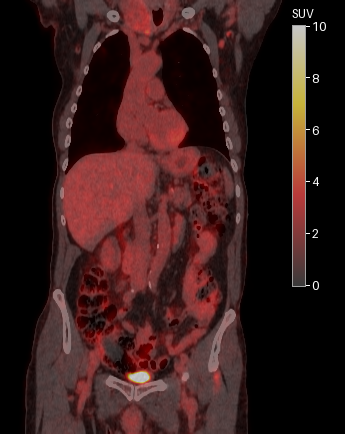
FDG PET/CT, coronal reformat; fused image.
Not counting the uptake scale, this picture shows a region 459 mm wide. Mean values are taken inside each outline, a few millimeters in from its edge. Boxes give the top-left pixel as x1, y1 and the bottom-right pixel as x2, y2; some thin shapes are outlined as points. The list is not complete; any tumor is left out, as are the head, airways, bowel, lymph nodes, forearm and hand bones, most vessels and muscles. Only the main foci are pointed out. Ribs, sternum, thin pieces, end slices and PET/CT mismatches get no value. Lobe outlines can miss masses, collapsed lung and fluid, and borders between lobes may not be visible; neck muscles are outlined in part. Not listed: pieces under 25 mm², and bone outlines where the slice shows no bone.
The plane lies in the middle of the trunk.
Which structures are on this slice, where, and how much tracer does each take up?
| Structure | Location | Uptake |
|---|---|---|
| urinary bladder | x1=128 y1=371 x2=153 y2=382 | peak over SUV 10, where the scale ends |
| right kidney | x1=99 y1=235 x2=120 y2=270 | - |
| liver | x1=64 y1=151 x2=157 y2=250 | SUVmean about 2.5 |
| left lower lobe | x1=181 y1=105 x2=228 y2=157 | SUVmean about 0.4, well below the liver |
| right lower lobe | x1=66 y1=132 x2=123 y2=171 | SUVmean about 0.6, well below the liver |
| right middle lobe | x1=71 y1=88 x2=121 y2=134 | SUVmean about 0.4, well below the liver |
| left upper lobe | x1=161 y1=30 x2=217 y2=126 | SUVmean about 0.4, well below the liver |
| right upper lobe | x1=82 y1=32 x2=128 y2=89 | SUVmean about 0.4, well below the liver |
| pancreas | x1=173 y1=188 x2=191 y2=208 | SUVmean about 1.6, below the liver |
| spleen | x1=222 y1=167 x2=233 y2=198 | - |
| stomach | x1=161 y1=148 x2=199 y2=176 | SUVmean about 2.3, similar to the liver |
| left thyroid lobe | x1=154 y1=0 x2=169 y2=31 | SUVmean about 1.6, below the liver |
| right thyroid lobe | x1=146 y1=9 x2=153 y2=34 | - |
| myocardium | outline 169,109 181,114 187,123 188,131 184,140 176,147 155,148 149,140 148,130 158,144 170,144 176,141 182,133 182,125 178,118 174,115 160,113 | SUVmean about 2.5, similar to the liver |
| right atrium | x1=113 y1=100 x2=146 y2=143 | SUVmean about 2.1, below the liver |
| left ventricle | x1=147 y1=114 x2=181 y2=143 | SUVmean about 2.6, similar to the liver |
| aorta | x1=126 y1=54 x2=162 y2=118 and x1=151 y1=202 x2=170 y2=277 | SUVmean about 2.1, below the liver |
| left common iliac artery | x1=149 y1=278 x2=156 y2=292 | SUVmean about 1.6, below the liver |
| left external iliac artery | x1=180 y1=353 x2=187 y2=361 | - |
| left femoral artery | x1=191 y1=399 x2=193 y2=403 | - |
| right iliac artery | x1=123 y1=288 x2=135 y2=301 | SUVmean about 1.8, below the liver |
| right external iliac artery | x1=90 y1=350 x2=98 y2=356 | - |
| left external iliac or femoral vein | x1=174 y1=358 x2=183 y2=373 | SUVmean about 2.0, below the liver |
| left femoral vein | x1=182 y1=392 x2=185 y2=398 | - |
| right external iliac or femoral vein | x1=85 y1=355 x2=98 y2=389 | SUVmean about 2.3, similar to the liver |
| right common iliac vein | x1=131 y1=281 x2=138 y2=285 | - |
| inferior vena cava | x1=133 y1=192 x2=150 y2=277 and x1=126 y1=142 x2=142 y2=154 | SUVmean about 2.1, below the liver |
| pulmonary artery | x1=146 y1=79 x2=162 y2=99 | SUVmean about 2.2, similar to the liver |
| left gluteus medius | x1=227 y1=332 x2=237 y2=368 | SUVmean about 0.8 |
| right gluteus medius | x1=37 y1=318 x2=52 y2=354 | SUVmean about 0.6 |
| left gluteus minimus | x1=220 y1=332 x2=231 y2=370 | SUVmean about 0.9 |
| right gluteus minimus | x1=51 y1=306 x2=61 y2=352 | SUVmean about 0.6 |
| left iliopsoas | x1=186 y1=322 x2=220 y2=403 | SUVmean about 0.8 |
| right iliopsoas | x1=62 y1=320 x2=88 y2=387 | SUVmean about 0.7 |
| left ilium | outline 229,309 232,309 234,317 221,334 217,353 217,366 215,370 208,370 213,343 221,328 225,313 | SUVmean about 0.8 |
| left pubic bone | x1=134 y1=380 x2=165 y2=401 | SUVmean about 1.1 |
| left hip bone | x1=182 y1=373 x2=187 y2=380 | - |
| right ilium | x1=53 y1=290 x2=69 y2=352 | SUVmean about 0.9 |
| right pubic bone | x1=106 y1=376 x2=132 y2=400 | SUVmean about 1.0 |
| left clavicle | x1=182 y1=7 x2=193 y2=18 | SUVmean about 0.4 |
| right clavicle | x1=107 y1=11 x2=118 y2=22 | - |
| right ribs | x1=105 y1=30 x2=117 y2=38 and x1=93 y1=44 x2=99 y2=52 and x1=84 y1=67 x2=87 y2=75 and x1=76 y1=86 x2=81 y2=96 and x1=71 y1=104 x2=76 y2=113 and x1=66 y1=118 x2=71 y2=127 and x1=65 y1=135 x2=70 y2=147 and x1=62 y1=160 x2=67 y2=169 and x1=60 y1=188 x2=62 y2=198 and x1=61 y1=216 x2=64 y2=224 | - |
| left ribs | x1=183 y1=28 x2=195 y2=36 and x1=203 y1=46 x2=208 y2=53 and x1=212 y1=70 x2=216 y2=76 and x1=216 y1=91 x2=220 y2=99 and x1=219 y1=107 x2=224 y2=115 and x1=222 y1=123 x2=228 y2=131 and x1=225 y1=139 x2=231 y2=148 and x1=231 y1=160 x2=236 y2=171 and x1=236 y1=186 x2=239 y2=196 and x1=236 y1=214 x2=238 y2=222 | - |
Focal uptake at the edge of the right thyroid lobe, at x1=144 y1=28 x2=148 y2=32: peak SUV 4.4 in this picture. Focal uptake in the lower neck or upper chest, near the midline, next to the right thyroid lobe, at x1=142 y1=14 x2=148 y2=24: peak SUV 3.7 in this picture. Focal uptake in the lower neck or upper chest, right of the midline, at x1=135 y1=23 x2=139 y2=29: peak SUV 3.7 in this picture.